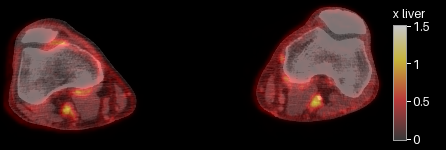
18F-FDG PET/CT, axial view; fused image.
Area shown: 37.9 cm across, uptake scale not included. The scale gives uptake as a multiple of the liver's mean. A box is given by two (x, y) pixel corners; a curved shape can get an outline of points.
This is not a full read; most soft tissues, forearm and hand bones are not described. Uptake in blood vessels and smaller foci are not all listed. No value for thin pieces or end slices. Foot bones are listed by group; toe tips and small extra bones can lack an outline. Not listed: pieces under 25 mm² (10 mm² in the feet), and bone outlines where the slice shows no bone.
At or near the knees.
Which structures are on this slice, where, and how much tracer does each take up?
| Structure | Location | Uptake |
|---|---|---|
| left femur | (283, 27)-(371, 97) | mean uptake 0.1 times the liver's |
| right femur | (17, 42)-(102, 105) | mean uptake 0.1 times the liver's |
| left patella | (319, 10)-(364, 34) | mean uptake 0.1 times the liver's |
| right patella | (21, 26)-(57, 43) | mean uptake 0.1 times the liver's |